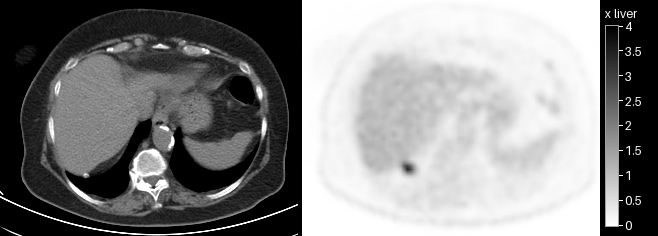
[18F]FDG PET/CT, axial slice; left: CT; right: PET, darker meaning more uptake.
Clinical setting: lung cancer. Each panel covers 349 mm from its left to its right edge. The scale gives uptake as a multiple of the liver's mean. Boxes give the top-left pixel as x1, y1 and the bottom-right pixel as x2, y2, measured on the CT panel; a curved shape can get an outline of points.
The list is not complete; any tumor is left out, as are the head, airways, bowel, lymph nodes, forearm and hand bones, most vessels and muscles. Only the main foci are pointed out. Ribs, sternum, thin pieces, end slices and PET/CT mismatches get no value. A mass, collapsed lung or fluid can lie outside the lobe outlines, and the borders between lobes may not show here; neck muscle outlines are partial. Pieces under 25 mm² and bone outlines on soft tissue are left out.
Level of the lung bases and upper abdomen.
The liver is at x1=54 y1=55 x2=170 y2=174, mean uptake on this slice 1.0 times the whole liver's mean. Left lower lobe, outline 176,133 189,159 209,171 231,169 253,156 237,179 224,186 195,191 182,184 171,168, mean uptake 0.3 times the liver's. The right lower lobe is at outline 144,121 149,123 148,131 139,139 126,165 128,183 123,191 112,197 101,196 85,191 72,182 69,174 80,179 93,179 110,171 124,156 136,128, mean uptake 0.4 times the liver's. Spleen x1=184 y1=132 x2=252 y2=169: mean uptake 0.7 times the liver's. Stomach, x1=172 y1=93 x2=212 y2=133, mean uptake 0.8 times the liver's. The aorta is at x1=152 y1=125 x2=173 y2=148, mean uptake 0.7 times the liver's. The inferior vena cava is at x1=136 y1=96 x2=152 y2=118, mean uptake 0.7 times the liver's. Left deep back muscles x1=160 y1=191 x2=195 y2=204: mean uptake 0.3 times the liver's. Right deep back muscles, x1=115 y1=193 x2=151 y2=212, mean uptake 0.5 times the liver's. Vertebrae (parts of two levels) at x1=134 y1=150 x2=163 y2=176 and x1=137 y1=180 x2=149 y2=186 and x1=156 y1=180 x2=165 y2=185 and x1=138 y1=183 x2=168 y2=199. Right ribs at x1=66 y1=58 x2=76 y2=69 and x1=55 y1=81 x2=59 y2=95 and x1=49 y1=117 x2=53 y2=140 and x1=130 y1=172 x2=136 y2=188 and x1=68 y1=182 x2=103 y2=204. Left ribs: x1=240 y1=62 x2=249 y2=73 and x1=257 y1=86 x2=261 y2=99 and x1=262 y1=118 x2=266 y2=136 and x1=208 y1=179 x2=242 y2=198.
Focal uptake in the chest, right of the midline, next to the right lower lobe and the liver, at x1=101 y1=163 x2=112 y2=174: peak uptake 3.4 times the liver's mean.